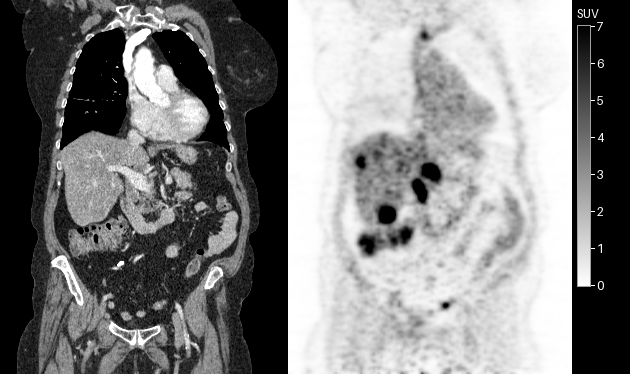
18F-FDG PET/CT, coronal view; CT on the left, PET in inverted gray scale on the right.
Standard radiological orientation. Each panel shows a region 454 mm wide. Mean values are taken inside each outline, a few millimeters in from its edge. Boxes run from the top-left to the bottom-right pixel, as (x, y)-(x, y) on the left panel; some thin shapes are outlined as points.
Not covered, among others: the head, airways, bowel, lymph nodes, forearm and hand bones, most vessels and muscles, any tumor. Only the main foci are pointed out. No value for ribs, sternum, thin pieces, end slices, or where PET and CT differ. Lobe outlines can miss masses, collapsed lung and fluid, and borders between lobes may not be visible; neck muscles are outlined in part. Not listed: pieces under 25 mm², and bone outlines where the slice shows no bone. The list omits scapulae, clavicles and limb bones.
The plane lies in the middle of the trunk.
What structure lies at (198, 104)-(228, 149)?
Left lower lobe, SUVmean about 0.3, well below the liver.
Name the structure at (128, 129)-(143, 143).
Inferior vena cava.
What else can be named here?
Liver: outline (90, 131) (97, 131) (118, 139) (129, 140) (130, 144) (138, 144) (144, 150) (157, 144) (183, 145) (158, 148) (152, 156) (148, 157) (148, 161) (138, 159) (139, 154) (137, 152) (131, 153) (128, 151) (124, 156) (128, 157) (126, 159) (129, 160) (130, 157) (135, 159) (130, 165) (122, 165) (116, 159) (110, 158) (107, 161) (109, 165) (106, 167) (106, 171) (117, 174) (122, 183) (122, 190) (108, 212) (108, 207) (104, 203) (99, 201) (90, 203) (86, 208) (89, 223) (79, 225) (69, 214) (64, 189) (65, 172) (60, 152) (69, 142); SUVmean about 3.0 away from the foci
Sternum: (130, 12)-(161, 28)
Right lower lobe: (60, 99)-(124, 147); SUVmean about 0.8, well below the liver
Left hip bone: (137, 325)-(160, 345) and (205, 265)-(221, 289); SUVmean about 1.7
Stomach: (175, 146)-(196, 164); SUVmean about 2.6, similar to the liver
Left upper lobe: (153, 30)-(218, 110); SUVmean about 0.4, well below the liver
Right iliac or femoral vein: (99, 301)-(105, 315)
Left ventricle: (175, 99)-(203, 132) and (160, 97)-(168, 106); SUVmean about 2.5, below the liver
Right atrium: (127, 90)-(157, 133); SUVmean about 2.9, similar to the liver
Pancreas: (138, 192)-(160, 212) and (169, 167)-(192, 188); SUVmean about 1.7, below the liver
Right ventricle: (151, 109)-(173, 138); SUVmean about 2.5, below the liver
Right middle lobe: (69, 82)-(127, 111); SUVmean about 0.8, well below the liver
Aorta: (133, 48)-(162, 101); SUVmean about 2.8, similar to the liver
Right hip bone: outline (59, 255) (63, 255) (66, 258) (70, 267) (81, 293) (81, 305) (77, 303) (73, 293) (69, 290) (64, 273) (58, 267) (52, 266) (52, 260) and (108, 322)-(136, 344); SUVmean about 2.2
Right iliopsoas: outline (75, 274) (94, 295) (97, 309) (87, 317) (81, 335) (76, 339) (71, 339) (68, 334) (69, 327) (71, 325) (81, 325) (83, 322) (83, 295) (75, 279); SUVmean about 1.4
Right gluteus minimus: (57, 270)-(67, 301); SUVmean about 0.8
Left ribs: (168, 23)-(178, 30) and (186, 33)-(192, 40) and (199, 49)-(204, 55) and (208, 66)-(213, 73) and (215, 84)-(220, 92) and (219, 101)-(224, 109) and (224, 121)-(229, 129) and (229, 144)-(232, 151) and (226, 162)-(230, 169)
Left iliac or femoral artery: outline (175, 302) (178, 303) (178, 304) (180, 306) (180, 307) (181, 308) (181, 312) (182, 313) (182, 319) (183, 320) (183, 324) (184, 325) (184, 327) (186, 330) (186, 332) (188, 335) (188, 339) (189, 340) (189, 341) (188, 341) (187, 342) (186, 341) (185, 341) (185, 340) (184, 339) (184, 336) (183, 335) (183, 323) (182, 322) (182, 320) (181, 319) (181, 318) (179, 315) (179, 312) (178, 311) (177, 311) (177, 308) (175, 305)
Portal and splenic vein: (107, 166)-(150, 191) and (165, 175)-(171, 184); no mean, as the focus overlaps it
Left iliopsoas: (184, 272)-(207, 337); SUVmean about 1.3
Left iliac or femoral vein: (172, 310)-(182, 341); SUVmean about 1.6, below the liver
Right ribs: (102, 19)-(118, 30) and (85, 34)-(93, 40) and (75, 50)-(81, 56) and (69, 67)-(74, 73) and (67, 82)-(70, 90) and (61, 99)-(66, 106) and (59, 117)-(63, 126) and (55, 140)-(59, 147) and (57, 161)-(60, 168)
Main pulmonary artery: (155, 65)-(178, 91); SUVmean about 2.5, below the liver
Right iliac or femoral artery: (102, 295)-(106, 299)
Right gluteus medius: (51, 286)-(52, 292)
Right upper lobe: (71, 29)-(125, 89); SUVmean about 0.5, well below the liver
Myocardium: outline (177, 90) (188, 92) (202, 99) (209, 112) (207, 123) (201, 131) (187, 139) (176, 138) (167, 131) (163, 124) (162, 114) (158, 109) (160, 106) (165, 107) (169, 103) (168, 94); SUVmean about 2.4, below the liver
There is a focus of increased uptake in the chest, near the midline (peak SUV 6.7 in this picture), at (132, 30)-(140, 39). Focal uptake at the edge of the portal and splenic vein, at (108, 160)-(117, 171): peak SUV 5.6 in this picture. There is a focus of increased uptake at the edge of the liver (peak SUV 5.0 in this picture), at (92, 137)-(96, 146). There is a focus of increased uptake at the edge of the liver (peak SUV 5.0 in this picture), at (124, 154)-(129, 158). Focal uptake in the portal and splenic vein, at (118, 169)-(120, 172): peak SUV 4.6 in this picture. A focus of increased uptake lies in the inferior vena cava, at (130, 135)-(133, 137); peak SUV 4.5 in this picture.
There is increased uptake outside the named organs at (70, 234)-(95, 254) and (99, 225)-(124, 245) (highest among them: peak over SUV 7, where the scale ends). Uptake is also increased at (122, 162)-(153, 203), (87, 202)-(107, 224), (66, 153)-(78, 170) and (84, 149)-(94, 160) (highest among them: peak over SUV 7, where the scale ends).